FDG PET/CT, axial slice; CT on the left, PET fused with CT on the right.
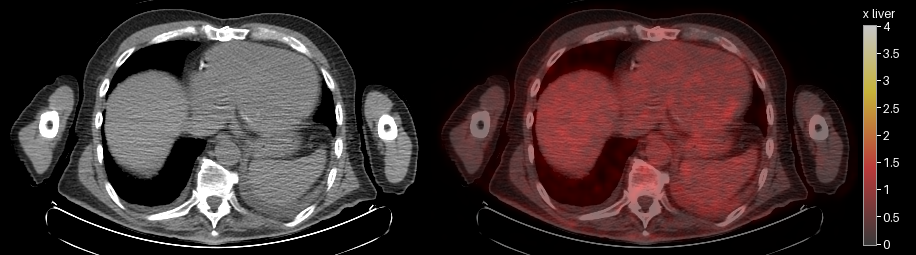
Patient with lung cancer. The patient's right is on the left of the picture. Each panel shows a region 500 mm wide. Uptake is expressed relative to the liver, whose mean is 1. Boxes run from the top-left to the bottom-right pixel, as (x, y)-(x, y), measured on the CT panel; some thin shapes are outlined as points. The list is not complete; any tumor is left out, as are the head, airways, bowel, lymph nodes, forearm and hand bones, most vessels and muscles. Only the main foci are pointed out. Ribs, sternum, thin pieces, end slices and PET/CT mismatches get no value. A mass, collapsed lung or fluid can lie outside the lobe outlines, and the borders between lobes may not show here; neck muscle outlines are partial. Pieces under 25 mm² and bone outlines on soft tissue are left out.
Level of the lung bases and upper abdomen.
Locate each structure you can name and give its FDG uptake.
Liver (104, 71)-(186, 173): mean uptake on this slice 1.0 times the whole liver's mean. The right lower lobe is at (165, 138)-(192, 188) and (146, 183)-(163, 200) and (108, 174)-(124, 196) and (129, 197)-(150, 204) and (194, 149)-(202, 157) and (182, 181)-(186, 188). Right middle lobe, (135, 41)-(198, 69) and (126, 59)-(131, 71), mean uptake 0.3 times the liver's. Left upper lobe: (314, 88)-(335, 128). Spleen (249, 149)-(325, 204): mean uptake 0.9 times the liver's. Stomach (255, 131)-(300, 157): mean uptake 0.9 times the liver's. Myocardium outline (285, 54) (299, 56) (312, 66) (317, 79) (317, 96) (309, 112) (291, 126) (278, 131) (262, 131) (253, 124) (272, 123) (291, 116) (304, 105) (309, 95) (306, 70) (297, 62) (287, 61) (274, 66) (266, 74) (247, 94) (244, 114) (240, 110) (237, 95) (246, 79) (267, 60): mean uptake 0.8 times the liver's. Right atrium, (188, 69)-(234, 125), mean uptake 0.8 times the liver's. Left ventricle, (244, 62)-(308, 123), mean uptake 0.8 times the liver's. Right ventricle, (207, 42)-(287, 97), mean uptake 0.8 times the liver's. Aorta, (214, 138)-(240, 164), mean uptake 0.9 times the liver's. The inferior vena cava is at (185, 120)-(217, 135), mean uptake 0.7 times the liver's. The left deep back muscles are at (219, 216)-(259, 232), mean uptake 0.4 times the liver's. Right deep back muscles, (170, 214)-(209, 232), mean uptake 0.4 times the liver's. Left humerus (378, 115)-(396, 139): mean uptake 0.3 times the liver's. The right humerus is at (39, 111)-(58, 137), mean uptake 0.2 times the liver's. Sternum at (209, 26)-(247, 40). Vertebrae (parts of two levels), (197, 160)-(233, 209) and (201, 209)-(229, 226), mean uptake 1.1 times the liver's. Right ribs at (116, 49)-(131, 66) and (100, 80)-(108, 96) and (95, 112)-(101, 128) and (98, 145)-(102, 162) and (106, 183)-(122, 208) and outline (194, 192) (198, 196) (198, 201) (187, 212) (166, 218) (148, 218) (180, 207) (192, 198). Left ribs: (296, 43)-(307, 53) and (322, 70)-(333, 89) and (336, 105)-(341, 124) and (335, 139)-(341, 157) and (327, 169)-(335, 188) and (229, 195)-(237, 208) and (286, 206)-(313, 226).